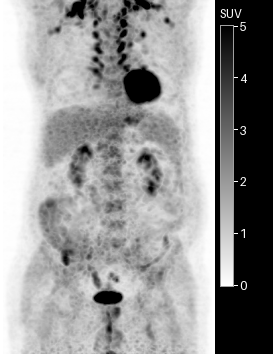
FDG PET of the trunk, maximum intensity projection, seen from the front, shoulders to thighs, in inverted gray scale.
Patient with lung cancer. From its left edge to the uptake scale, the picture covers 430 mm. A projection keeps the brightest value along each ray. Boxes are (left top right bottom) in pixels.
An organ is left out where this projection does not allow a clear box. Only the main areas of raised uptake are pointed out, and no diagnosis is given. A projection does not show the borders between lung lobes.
From top to bottom:
- Heart: (93 62 163 110); peak over SUV 5, where the scale ends
- Liver: (42 105 146 171); projected value about SUV 2.3
- Spleen: (133 110 181 158); projected value about SUV 2.0
- Right kidney: (63 136 96 195); peak over SUV 5, where the scale ends
- Left kidney: (130 143 165 200); peak over SUV 5, where the scale ends
- Urinary bladder: (90 287 124 309); peak over SUV 5, where the scale ends
Focal uptake in the left lung field, in or next to the left lower lobe, at (140 80 142 81): peak over SUV 5, where the scale ends. A focus of increased uptake lies in the lower neck, right of the midline, at (64 0 87 20); peak over SUV 5, where the scale ends. An area of increased uptake lies in the lower neck, left of the midline, covering (132 0 163 11); peak over SUV 5, where the scale ends. Focal uptake in the lower neck or upper chest, left of the midline, at (111 10 132 28): peak over SUV 5, where the scale ends. An area of increased uptake lies in the chest, left of the midline, covering (115 25 131 75); peak over SUV 5, where the scale ends. A focus of increased uptake lies in the lower neck, left of the midline, at (119 0 137 17); peak over SUV 5, where the scale ends.
Further increased uptake at (62 250 68 266) and (106 325 111 333) (brightest of these: peak over SUV 5, where the scale ends) lies outside the named organs, though on this projection it may overlap them.